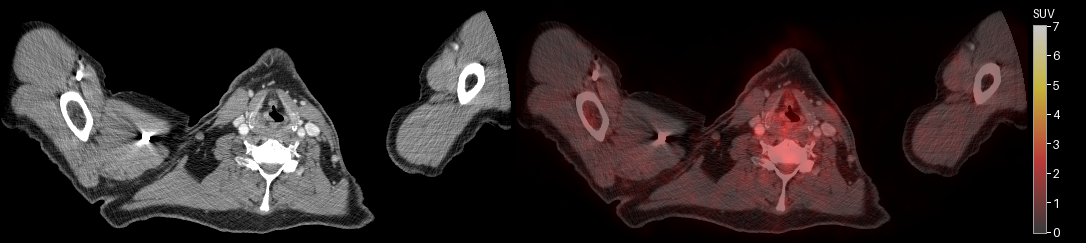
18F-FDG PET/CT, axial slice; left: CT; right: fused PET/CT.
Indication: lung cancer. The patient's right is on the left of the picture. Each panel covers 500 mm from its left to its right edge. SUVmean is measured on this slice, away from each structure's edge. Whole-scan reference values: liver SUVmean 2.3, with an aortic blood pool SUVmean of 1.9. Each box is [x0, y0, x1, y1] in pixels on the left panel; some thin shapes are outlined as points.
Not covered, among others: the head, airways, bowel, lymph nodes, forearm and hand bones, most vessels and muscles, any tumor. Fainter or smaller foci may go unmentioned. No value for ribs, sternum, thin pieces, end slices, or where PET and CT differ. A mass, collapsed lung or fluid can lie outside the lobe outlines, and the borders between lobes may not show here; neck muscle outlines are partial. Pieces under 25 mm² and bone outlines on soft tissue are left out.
Level of the lower cervical spine.
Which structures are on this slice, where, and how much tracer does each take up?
| Structure | Location | Uptake |
|---|---|---|
| left paraspinal muscles (part) | [274, 178, 300, 204] | mean SUV 0.7 |
| right paraspinal muscles (part) | [229, 173, 259, 201] | mean SUV 0.8 |
| left humerus | [458, 62, 484, 104] | mean SUV 0.7 |
| right humerus | [60, 90, 92, 140] | mean SUV 1.0 |
| cervical vertebrae (parts of two levels) | [244, 141, 297, 161] and [252, 153, 260, 161] and outline 237,156 251,159 266,175 274,175 284,164 297,161 294,169 281,169 268,185 267,211 261,211 260,207 268,182 256,167 238,163 235,160 | mean SUV 2.1 |